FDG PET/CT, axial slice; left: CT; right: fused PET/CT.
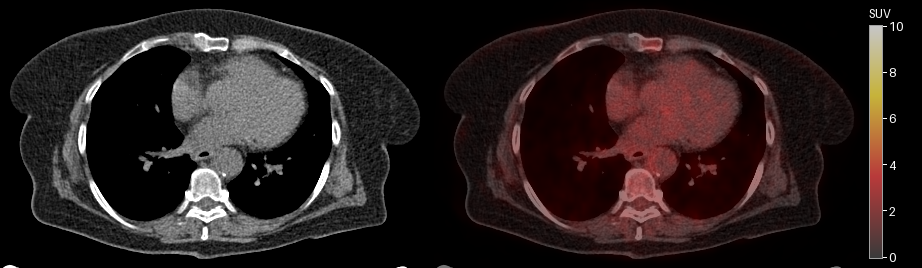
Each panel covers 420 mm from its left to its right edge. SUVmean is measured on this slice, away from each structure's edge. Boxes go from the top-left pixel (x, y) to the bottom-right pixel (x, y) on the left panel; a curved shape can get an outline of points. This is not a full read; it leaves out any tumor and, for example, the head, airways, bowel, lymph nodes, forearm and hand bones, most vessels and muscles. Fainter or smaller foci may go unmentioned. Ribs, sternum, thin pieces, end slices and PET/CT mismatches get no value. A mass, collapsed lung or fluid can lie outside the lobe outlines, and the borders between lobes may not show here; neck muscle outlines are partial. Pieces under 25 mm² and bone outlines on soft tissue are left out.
The slice passes through the chest.
| Structure | Location | Uptake |
|---|---|---|
| left lower lobe | (227, 146) to (328, 218) | SUVmean 0.9 |
| right lower lobe | (86, 120) to (195, 219) | SUVmean 0.8 |
| right middle lobe | (89, 46) to (189, 138) | SUVmean 0.6 |
| left upper lobe | (280, 57) to (331, 153) | SUVmean 0.6 |
| myocardium | outline (272, 77) (283, 77) (299, 86) (303, 94) (303, 112) (291, 133) (279, 142) (264, 145) (256, 142) (255, 137) (271, 133) (283, 124) (289, 115) (292, 99) (283, 89) (269, 90) (257, 98) (249, 98) (240, 92) (240, 88) | SUVmean 1.4 |
| left atrium | (192, 111) to (255, 147) | SUVmean 1.9 |
| right atrium | (170, 71) to (206, 119) | SUVmean 1.8 |
| left ventricle | (230, 90) to (291, 135) | SUVmean 1.7 |
| right ventricle | (216, 56) to (275, 87) | SUVmean 1.5 |
| aorta | (212, 148) to (243, 176) and (207, 82) to (229, 109) | SUVmean 1.8 |
| left deep back muscles | (210, 219) to (252, 238) | SUVmean 1.2 |
| right deep back muscles | (163, 219) to (200, 238) | SUVmean 1.2 |
| sternum | (199, 35) to (229, 50) | - |
| vertebrae (parts of two levels) | (190, 170) to (222, 201) and (186, 208) to (226, 221) and (201, 227) to (206, 239) | SUVmean 2.1 |
| right ribs | (121, 43) to (145, 61) and (86, 82) to (100, 102) and (78, 125) to (85, 153) and (90, 182) to (134, 227) and (181, 198) to (189, 209) | - |
| left ribs | (280, 50) to (299, 64) and (321, 77) to (332, 95) and (332, 122) to (339, 145) and (306, 165) to (328, 206) | - |